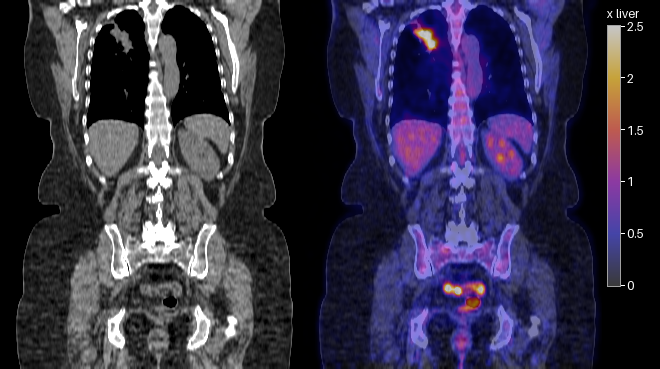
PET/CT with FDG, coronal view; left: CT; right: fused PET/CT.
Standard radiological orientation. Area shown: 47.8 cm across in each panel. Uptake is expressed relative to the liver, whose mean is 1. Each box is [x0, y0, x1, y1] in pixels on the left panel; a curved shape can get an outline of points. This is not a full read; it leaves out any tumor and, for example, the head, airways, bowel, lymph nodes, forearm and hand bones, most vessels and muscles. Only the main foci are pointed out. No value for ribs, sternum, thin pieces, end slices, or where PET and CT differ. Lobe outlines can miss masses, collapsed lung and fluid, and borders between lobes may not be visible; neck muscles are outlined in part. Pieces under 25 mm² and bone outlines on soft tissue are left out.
The plane lies in the back part of the trunk.
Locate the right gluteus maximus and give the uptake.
At [69, 250, 97, 368]; about 0.3 x liver.
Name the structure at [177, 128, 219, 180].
Left kidney, about 1.1 x liver.
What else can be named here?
Upper lobe of the right lung: [92, 9, 147, 65]; about 0.2 x liver
Left scapula: outline 213,9 216,9 217,13 223,13 227,19 229,37 234,44 238,63 235,90 232,90 233,63 226,31 224,25 213,15
Spleen: [184, 113, 228, 155]; about 0.8 x liver
Lower lobe of the left lung: [172, 50, 228, 124]; about 0.3 x liver
Left femur: [226, 316, 235, 337]
Vertebrae (parts of 17 levels): [143, 0, 149, 2] and [156, 0, 165, 5] and [140, 3, 163, 18] and [147, 22, 159, 30] and [149, 31, 157, 43] and [151, 44, 154, 46] and [152, 72, 155, 74] and [149, 75, 159, 87] and [148, 88, 164, 99] and [147, 100, 167, 112] and [146, 113, 170, 127] and [147, 128, 169, 143] and [148, 144, 151, 155] and [165, 147, 168, 155] and [139, 163, 179, 187] and [147, 178, 151, 187] and [167, 178, 171, 187] and [152, 188, 162, 202] and [147, 197, 149, 202] and [156, 203, 161, 215] and [143, 219, 162, 230] and [145, 231, 172, 240]; about 1.0 x liver
Left paraspinal muscles: [164, 178, 198, 230]; about 0.3 x liver
Left ribs: [191, 9, 199, 15] and [207, 25, 211, 30] and [213, 38, 216, 43] and [215, 50, 219, 55] and [218, 66, 222, 74] and [221, 78, 225, 87] and [224, 94, 228, 102] and [229, 113, 233, 124] and [231, 131, 234, 143] and [229, 153, 232, 165]
Upper lobe of the left lung: [162, 6, 214, 55]; about 0.2 x liver
Right paraspinal muscles: [121, 184, 151, 230]; about 0.3 x liver
Left pelvic bone: [188, 306, 209, 349]; about 0.6 x liver
Left gluteus maximus: [227, 256, 251, 324]; about 0.2 x liver
Right iliac bone: [105, 225, 127, 277]; about 0.8 x liver
Right ribs: [128, 6, 135, 8] and [107, 9, 119, 18] and [96, 25, 100, 30] and [89, 38, 94, 46] and [88, 50, 91, 58] and [86, 66, 89, 74] and [85, 81, 88, 90] and [86, 97, 88, 105] and [83, 116, 85, 124] and [84, 134, 87, 143] and [86, 156, 91, 165]
Right scapula: outline 76,19 78,19 79,22 82,22 82,24 85,25 84,30 80,34 77,44 77,71 75,78 75,87 78,94 78,99 74,99 73,96 73,75 75,71 76,47 78,40 78,31 76,30 75,24 and [61, 0, 74, 12]
Right clavicle: [78, 0, 89, 5]
Left gluteus medius: [208, 235, 227, 287]; about 0.3 x liver
Liver: [89, 119, 138, 177]; mean uptake on this slice 1.0 times the whole liver's mean
Lower lobe of the right lung: [87, 53, 148, 127]; about 0.3 x liver
Left iliac bone: [191, 225, 215, 277]; about 0.8 x liver
Sacrum: [125, 238, 192, 274]; about 0.8 x liver
Right gluteus medius: [95, 231, 111, 280]; about 0.3 x liver
Aorta: [159, 34, 179, 99]; about 0.7 x liver
Right ischium: [108, 310, 124, 349]; about 0.5 x liver
A focus of increased uptake lies in the right lung field, in or next to the upper lobe of the right lung, at [111, 28, 135, 49]; peak above the display maximum of 2.5 x liver.
There is increased uptake outside the named organs at [141, 285, 157, 293] and [174, 285, 180, 293] (brightest of these: peak above the display maximum of 2.5 x liver).